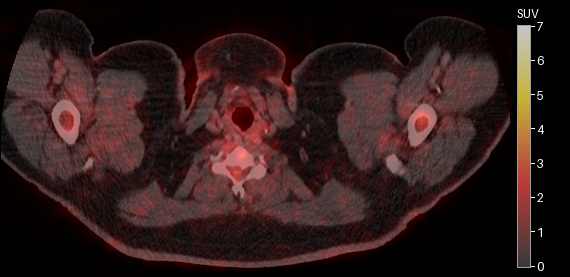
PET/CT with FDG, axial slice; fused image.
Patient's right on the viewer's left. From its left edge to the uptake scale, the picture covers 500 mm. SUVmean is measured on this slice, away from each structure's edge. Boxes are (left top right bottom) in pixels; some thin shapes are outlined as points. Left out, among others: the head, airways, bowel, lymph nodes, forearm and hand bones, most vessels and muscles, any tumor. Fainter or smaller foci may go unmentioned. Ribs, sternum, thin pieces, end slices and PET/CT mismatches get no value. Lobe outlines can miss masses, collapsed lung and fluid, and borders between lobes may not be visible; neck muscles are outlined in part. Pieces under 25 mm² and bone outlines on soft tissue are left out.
Level of the middle cervical spine.
On this slice:
- Left deep back muscles (part): (246 180 271 202); SUVmean about 1.0
- Right deep back muscles (part): (214 189 220 195)
- Left humerus: (407 104 435 146); SUVmean about 1.8
- Right humerus: (52 99 79 144); SUVmean about 1.5
- Left scapula: (387 156 406 174)
- Right scapula: (82 160 91 169)
- Cervical vertebra: outline 237,148 245,149 250,154 251,164 241,167 228,162 223,167 237,182 243,180 240,185 242,196 240,191 235,193 232,188 235,183 230,176 212,168 215,162 211,159 211,156 216,157 222,151 216,161 223,163 and (246 168 265 178); SUVmean about 2.1